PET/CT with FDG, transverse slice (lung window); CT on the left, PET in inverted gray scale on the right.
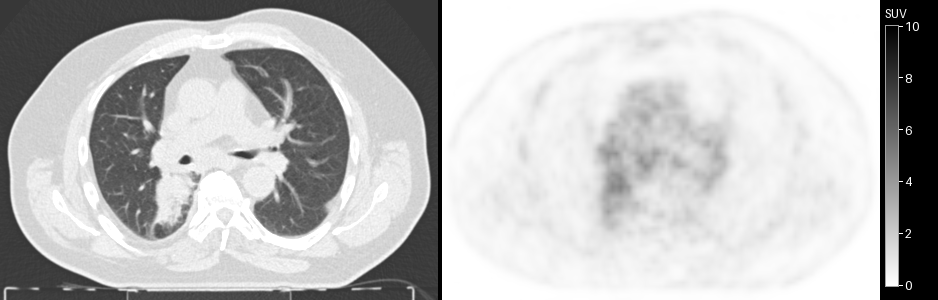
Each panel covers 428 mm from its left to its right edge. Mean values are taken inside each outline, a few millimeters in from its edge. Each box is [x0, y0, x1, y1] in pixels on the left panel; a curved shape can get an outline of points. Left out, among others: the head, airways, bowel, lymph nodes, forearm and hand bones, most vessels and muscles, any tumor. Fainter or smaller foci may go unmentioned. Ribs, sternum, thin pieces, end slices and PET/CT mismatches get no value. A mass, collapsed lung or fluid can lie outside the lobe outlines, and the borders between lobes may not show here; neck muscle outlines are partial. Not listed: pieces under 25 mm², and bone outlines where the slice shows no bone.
The slice passes through the chest.
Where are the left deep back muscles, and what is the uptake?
At [229, 231, 266, 255]; SUVmean 0.6.
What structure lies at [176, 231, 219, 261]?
Right deep back muscles, SUVmean 0.6.
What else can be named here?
Left upper lobe: [224, 48, 349, 198]; SUVmean 0.5
Right upper lobe: [89, 55, 188, 191]; SUVmean 0.5
Right scapula: outline 55,190 73,216 85,226 99,233 94,234 79,226 68,214 58,209 52,199 52,193
Pulmonary artery: outline 226,80 235,80 242,85 243,115 265,134 271,158 261,159 255,150 247,148 229,133 221,133 187,148 174,158 166,156 166,145 170,140 212,111 220,86; SUVmean 2.2
Left scapula: outline 384,183 387,186 386,195 376,202 360,221 338,233 333,233 335,229 346,227 364,215 371,206 375,191
Left ribs: [275, 40, 302, 53] and [333, 83, 351, 115] and [350, 137, 357, 164] and [340, 179, 354, 210] and outline 247,199 255,219 270,233 283,239 302,239 324,225 328,228 305,248 284,247 266,241 257,237 241,211
Left lower lobe: [255, 171, 331, 236]; SUVmean 0.7
Aorta: [178, 79, 214, 116] and [243, 166, 274, 196]; SUVmean 2.2
Sternum: [202, 34, 230, 48]
Vertebrae (parts of two levels): [201, 171, 242, 199] and outline 213,205 220,206 214,209 214,213 222,224 216,224 198,241 193,238 192,234 206,221 and outline 232,208 237,208 243,221 248,223 249,227 254,231 254,238 247,238 237,224 229,224 235,213 235,209 and [221, 229, 228, 248]; SUVmean 1.3
Right lower lobe: [101, 168, 160, 238] and outline 184,204 189,205 188,209 183,211 186,213 184,221 171,233 160,238 155,237 153,235 155,224 163,225 165,223 171,227 179,222 178,218 182,216 181,209 and [192, 172, 199, 181]; SUVmean 0.6
Right ribs: [135, 49, 160, 64] and [89, 77, 112, 110] and [79, 139, 86, 165] and [86, 183, 97, 208] and [189, 200, 208, 234] and outline 101,217 109,220 122,234 126,244 135,250 124,247 112,238 101,224
Focal uptake in the chest, right of the midline, at [165, 172, 186, 193]: peak SUV 4.9 in this picture. A focus of increased uptake lies in the chest, right of the midline, at [197, 156, 207, 169]; peak SUV 4.3 in this picture.